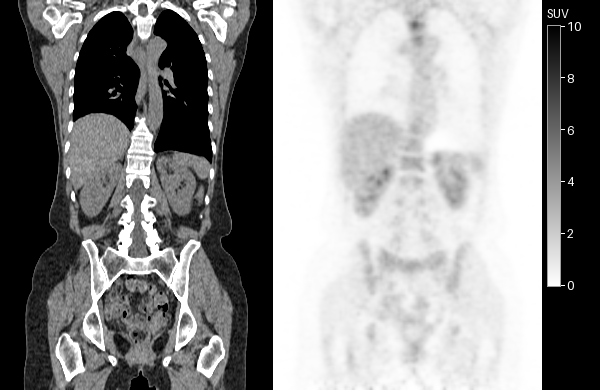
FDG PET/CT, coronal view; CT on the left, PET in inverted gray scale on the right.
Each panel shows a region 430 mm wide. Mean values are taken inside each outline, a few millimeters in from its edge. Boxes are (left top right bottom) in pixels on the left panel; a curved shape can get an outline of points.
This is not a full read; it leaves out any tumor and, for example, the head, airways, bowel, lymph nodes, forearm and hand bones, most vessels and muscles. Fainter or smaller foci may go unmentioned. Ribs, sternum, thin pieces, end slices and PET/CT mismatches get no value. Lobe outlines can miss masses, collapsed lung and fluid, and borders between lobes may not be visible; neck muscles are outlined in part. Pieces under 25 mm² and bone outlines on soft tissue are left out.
The plane lies in the middle of the trunk.
Anatomy and uptake:
- Left kidney: (156 156 195 215); mean SUV 2.8
- Right kidney: (79 163 120 215); mean SUV 2.9
- Liver: (69 114 127 188); mean SUV 2.3
- Lower lobe of the left lung: (154 81 211 160); mean SUV 0.4
- Lower lobe of the right lung: (73 62 139 128); mean SUV 0.5
- Upper lobe of the left lung: (154 9 206 83); mean SUV 0.4
- Upper lobe of the right lung: (74 11 131 78); mean SUV 0.4
- Spleen: (173 152 208 177); mean SUV 1.9
- Aorta: (146 39 166 128); mean SUV 1.7
- Pulmonary artery: (164 69 172 81)
- Right paraspinal muscles: (124 0 131 1)
- Left gluteus maximus: (221 300 230 329); mean SUV 0.8
- Right gluteus maximus: (49 281 61 327); mean SUV 0.8
- Left gluteus medius: (190 249 225 333); mean SUV 0.8
- Right gluteus medius: (53 247 89 336); mean SUV 0.8
- Left gluteus minimus: outline 194,307 200,313 200,318 205,324 205,329 201,329 201,326 199,325 199,319 195,316 193,312
- Right gluteus minimus: (71 319 80 329)
- Left psoas muscle: (152 169 162 196)
- Right psoas muscle: (113 171 123 207)
- Left pelvic bone: (170 240 198 350); mean SUV 1.6
- Left ischiopubic ramus and ischium: (163 356 170 366)
- Right iliac bone, acetabulum and ischium: (82 240 106 350); mean SUV 1.6
- Right ischiopubic ramus and ischium: (107 356 115 365)
- Sacrum: (100 247 177 286); mean SUV 2.3
- Left clavicle: (193 0 217 8); mean SUV 0.9
- Right clavicle: (63 0 83 8); mean SUV 1.0
- Left femur: (197 336 223 378); mean SUV 0.5
- Right femur: (56 334 83 380); mean SUV 0.7
- Left humerus: (221 6 233 20)
- Right humerus: (43 4 60 25); mean SUV 0.5
- Left scapula: (198 7 226 42) and (221 0 234 6); mean SUV 1.2
- Right scapula: (52 9 81 38) and (47 0 59 6); mean SUV 1.3
- Vertebrae (parts of 11 levels): (131 0 151 6) and (147 0 162 12) and (124 4 137 14) and (146 15 151 18) and (136 17 141 20) and (137 21 151 35) and (140 36 147 38) and (133 120 151 136) and (127 137 153 153) and (126 156 151 173) and (126 174 134 186) and (140 176 148 186) and (140 193 155 220) and (120 195 132 220) and outline 150,212 155,217 155,220 151,221 151,233 148,237 147,232 142,226 142,221 146,225 151,222 and (119 214 133 237) and (145 229 159 246) and (117 231 131 246); mean SUV 2.6 away from the focus
- Right ribs: outline 116,6 125,7 125,10 110,10 100,18 97,18 95,20 96,15 100,11 and (81 34 86 40) and (74 52 78 59) and (70 69 73 78) and (69 86 73 96) and (69 103 73 111) and (68 122 71 130) and (65 141 68 151) and (66 167 69 177) and (71 191 73 200)
- Left ribs: outline 163,2 169,2 173,6 183,9 188,17 188,20 178,14 172,8 162,6 161,4 and (199 36 203 42) and (205 54 209 61) and (207 69 211 80) and (207 86 211 95) and (208 105 211 113) and (208 122 211 130) and (211 141 214 153) and (210 169 212 177) and (205 195 208 203)
Increased uptake in or close to the right kidney lies at (96 178 99 179), (103 180 108 185) and (109 169 115 179); brightest of these: SUV up to 5.5 here.
There is a focus of increased uptake at the edge of the spine (SUV up to 6.0 here), at (135 15 147 29). Uptake next to a vertebra can come from degenerative change or muscle, though infection, inflammation or a tumor can look alike.